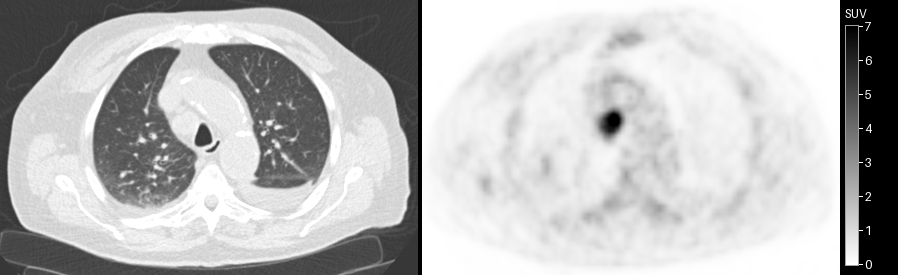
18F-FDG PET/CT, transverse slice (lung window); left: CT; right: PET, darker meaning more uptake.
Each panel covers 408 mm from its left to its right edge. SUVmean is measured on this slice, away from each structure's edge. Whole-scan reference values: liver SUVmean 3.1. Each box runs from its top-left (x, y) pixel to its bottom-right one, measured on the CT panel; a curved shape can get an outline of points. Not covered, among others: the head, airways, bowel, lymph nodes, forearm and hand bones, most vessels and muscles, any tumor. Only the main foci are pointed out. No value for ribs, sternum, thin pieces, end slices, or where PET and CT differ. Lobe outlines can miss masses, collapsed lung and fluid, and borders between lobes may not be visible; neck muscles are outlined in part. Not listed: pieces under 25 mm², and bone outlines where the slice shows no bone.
Thoracic level.
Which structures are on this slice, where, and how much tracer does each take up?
Upper lobe of the left lung, (208, 43) to (329, 189), mean SUV 0.4, well below the liver. Upper lobe of the right lung, (93, 47) to (197, 210), mean SUV 0.5, well below the liver. The aorta is at (187, 79) to (258, 178), mean SUV 1.2, well below the liver. Left paraspinal muscles, (218, 217) to (251, 238), mean SUV 0.9. Right paraspinal muscles (173, 219) to (206, 239): mean SUV 0.8. The left scapula is at outline (355, 167) (361, 169) (361, 174) (347, 184) (342, 199) (314, 222) (304, 234) (301, 234) (308, 223) (316, 219) (342, 195) (345, 177). The right scapula is at outline (58, 176) (68, 177) (72, 181) (78, 193) (80, 203) (84, 209) (99, 222) (113, 226) (122, 236) (122, 238) (118, 238) (109, 228) (95, 221) (86, 214) (79, 206) (76, 195) (72, 191) (62, 189) (57, 184) (56, 178). Sternum: (185, 25) to (226, 43). Vertebrae (parts of two levels), (195, 165) to (229, 193) and outline (201, 194) (204, 194) (203, 206) (208, 211) (212, 213) (216, 209) (220, 196) (228, 208) (243, 213) (246, 221) (219, 213) (215, 216) (195, 216) (181, 226) (175, 224) (182, 214) (195, 207) and (204, 216) to (217, 230), mean SUV 1.4. Right ribs: (127, 39) to (161, 61) and (85, 88) to (104, 135) and (87, 168) to (103, 201) and outline (191, 190) (195, 194) (193, 203) (169, 226) (136, 227) (124, 221) (171, 209) (181, 203). Left ribs: (248, 36) to (283, 52) and (313, 74) to (334, 109) and (330, 128) to (340, 164) and outline (327, 179) (326, 187) (314, 206) (300, 215) (285, 218) (290, 214) (297, 213) (305, 200) and outline (230, 191) (240, 202) (267, 211) (269, 215) (263, 218) (253, 218) (245, 211) (232, 206) (226, 198).
A focus of increased uptake lies in the chest, right of the midline, at (179, 110) to (199, 135); peak above the display maximum of SUV 7.